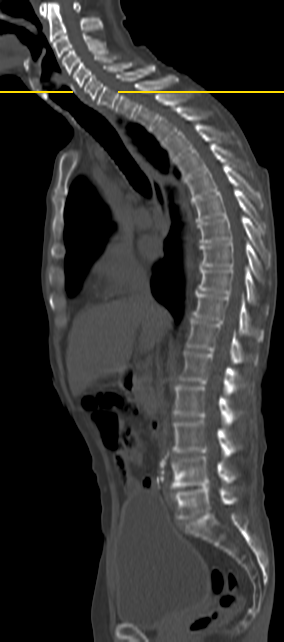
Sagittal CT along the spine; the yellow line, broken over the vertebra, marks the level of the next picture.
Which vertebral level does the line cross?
The slice is at C7.
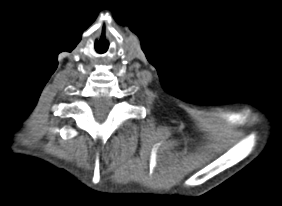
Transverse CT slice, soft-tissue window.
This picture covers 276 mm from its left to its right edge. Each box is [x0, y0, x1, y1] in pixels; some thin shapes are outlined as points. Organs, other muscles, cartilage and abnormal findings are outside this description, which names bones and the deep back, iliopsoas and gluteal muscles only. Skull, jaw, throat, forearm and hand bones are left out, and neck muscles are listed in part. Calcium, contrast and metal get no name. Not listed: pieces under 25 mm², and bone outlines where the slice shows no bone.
| Structure | Location |
|---|---|
| part of C6 | [90, 65, 112, 79] and [119, 68, 125, 75] and [78, 65, 85, 72] |
| C7 vertebra | [66, 77, 137, 96] |
| part of T1 | [58, 102, 145, 142] |
| part of T2 | [61, 126, 75, 138] and [93, 159, 98, 182] |
| right 1st rib | [55, 105, 62, 114] |
| left clavicle | [227, 115, 243, 121] |
| left scapula | outline 251,136 252,145 243,157 199,183 187,182 |
| left deep back muscles | [104, 133, 132, 170] |
| right deep back muscles | [67, 134, 92, 165] |